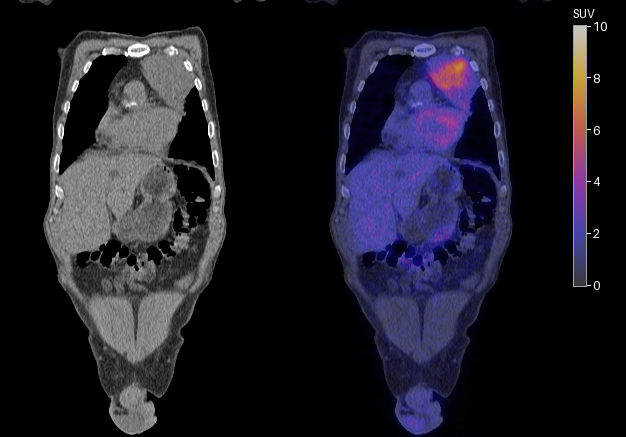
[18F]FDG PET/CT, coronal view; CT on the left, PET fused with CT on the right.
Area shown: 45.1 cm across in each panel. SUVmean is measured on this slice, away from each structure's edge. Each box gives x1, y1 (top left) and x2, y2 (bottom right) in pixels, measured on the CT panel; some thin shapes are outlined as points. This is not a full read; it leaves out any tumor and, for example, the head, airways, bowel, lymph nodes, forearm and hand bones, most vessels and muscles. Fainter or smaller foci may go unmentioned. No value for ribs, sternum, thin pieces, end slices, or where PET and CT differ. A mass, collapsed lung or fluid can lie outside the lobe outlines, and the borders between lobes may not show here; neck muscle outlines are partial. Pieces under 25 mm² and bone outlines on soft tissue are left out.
The plane lies in the front part of the trunk.
The liver is at x1=58 y1=150 x2=160 y2=254, SUVmean 2.0. Left lower lobe x1=168 y1=105 x2=213 y2=177: SUVmean 0.4, well below the liver. Right lower lobe: x1=60 y1=152 x2=77 y2=172. Right middle lobe, x1=62 y1=105 x2=106 y2=153, SUVmean 0.5, well below the liver. The left upper lobe is at x1=186 y1=88 x2=200 y2=110. Right upper lobe, x1=69 y1=56 x2=124 y2=112, SUVmean 0.5, well below the liver. Stomach, x1=112 y1=161 x2=175 y2=241, SUVmean 1.4, below the liver. Myocardium x1=135 y1=105 x2=179 y2=151: SUVmean 2.6, above the liver. Right atrium x1=96 y1=105 x2=119 y2=142: SUVmean 1.6, below the liver. The left ventricle is at x1=144 y1=113 x2=172 y2=145, SUVmean 3.3, above the liver. Right ventricle x1=112 y1=86 x2=148 y2=151: SUVmean 2.0, similar to the liver. The pulmonary artery is at x1=128 y1=83 x2=141 y2=87. Sternum: x1=127 y1=43 x2=148 y2=57. Right ribs: x1=83 y1=62 x2=91 y2=72 and x1=72 y1=81 x2=77 y2=91 and x1=64 y1=101 x2=69 y2=113 and x1=58 y1=126 x2=62 y2=138 and x1=54 y1=154 x2=59 y2=170 and x1=56 y1=186 x2=61 y2=196. Left ribs at x1=170 y1=47 x2=176 y2=53 and x1=184 y1=62 x2=191 y2=70 and x1=195 y1=79 x2=200 y2=89 and x1=201 y1=99 x2=206 y2=110 and x1=207 y1=122 x2=213 y2=136 and x1=212 y1=150 x2=216 y2=164 and x1=215 y1=186 x2=219 y2=190.
An area of increased uptake lies in the chest, left of the midline, covering x1=139 y1=56 x2=185 y2=98; peak SUV 7.5 in this picture. A focus of increased uptake lies in the chest, left of the midline, at x1=173 y1=99 x2=183 y2=108; peak SUV 3.4 in this picture.